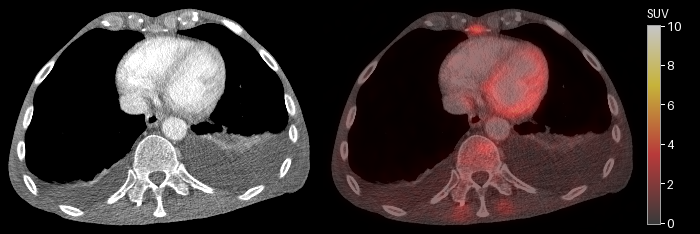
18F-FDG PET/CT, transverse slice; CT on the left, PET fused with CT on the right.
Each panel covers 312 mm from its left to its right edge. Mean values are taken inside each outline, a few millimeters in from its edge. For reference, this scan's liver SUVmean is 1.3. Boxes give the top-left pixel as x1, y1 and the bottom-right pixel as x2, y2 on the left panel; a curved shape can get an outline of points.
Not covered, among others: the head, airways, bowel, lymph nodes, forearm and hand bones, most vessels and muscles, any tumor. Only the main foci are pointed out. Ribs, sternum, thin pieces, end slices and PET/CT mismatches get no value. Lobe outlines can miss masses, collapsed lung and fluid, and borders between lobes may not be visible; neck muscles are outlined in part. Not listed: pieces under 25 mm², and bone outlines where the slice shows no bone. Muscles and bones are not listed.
Thoracic level.
Anatomy and uptake:
- Left lower lobe: x1=213 y1=71 x2=287 y2=133 and x1=199 y1=123 x2=203 y2=129; SUVmean about 0.3, well below the liver
- Right lower lobe: x1=26 y1=98 x2=143 y2=183; SUVmean about 0.3, well below the liver
- Right middle lobe: x1=34 y1=28 x2=137 y2=106; SUVmean about 0.2, well below the liver
- Left upper lobe: outline 204,24 220,25 244,39 271,70 255,75 248,83 226,95 229,80 226,55 212,41 181,32; SUVmean about 0.2, well below the liver
- Myocardium: outline 198,42 211,42 222,51 227,64 227,86 213,109 192,114 186,108 203,104 217,87 220,68 214,53 210,49 201,49 171,82 167,92 163,89 163,78 184,51; SUVmean about 2.3, above the liver
- Left atrium: x1=168 y1=96 x2=183 y2=107
- Right atrium: x1=115 y1=58 x2=157 y2=109; SUVmean about 1.2, similar to the liver
- Left ventricle: x1=168 y1=50 x2=219 y2=107; SUVmean about 2.0, above the liver
- Right ventricle: x1=128 y1=36 x2=197 y2=81; SUVmean about 1.1, below the liver
- Aorta: x1=161 y1=118 x2=187 y2=140; SUVmean about 1.1, below the liver
- Inferior vena cava: x1=120 y1=96 x2=147 y2=114
A focus of increased uptake lies in the chest, near the midline, at x1=146 y1=25 x2=155 y2=29; peak SUV 4.1 in this picture.